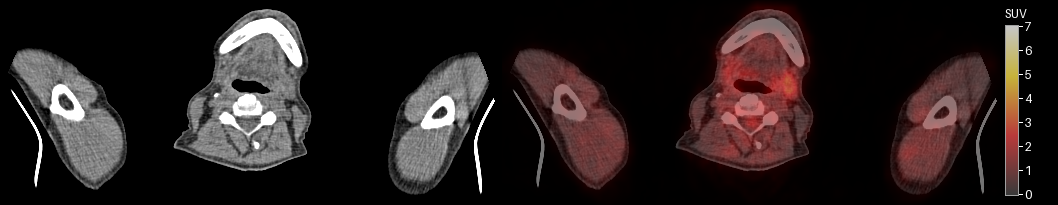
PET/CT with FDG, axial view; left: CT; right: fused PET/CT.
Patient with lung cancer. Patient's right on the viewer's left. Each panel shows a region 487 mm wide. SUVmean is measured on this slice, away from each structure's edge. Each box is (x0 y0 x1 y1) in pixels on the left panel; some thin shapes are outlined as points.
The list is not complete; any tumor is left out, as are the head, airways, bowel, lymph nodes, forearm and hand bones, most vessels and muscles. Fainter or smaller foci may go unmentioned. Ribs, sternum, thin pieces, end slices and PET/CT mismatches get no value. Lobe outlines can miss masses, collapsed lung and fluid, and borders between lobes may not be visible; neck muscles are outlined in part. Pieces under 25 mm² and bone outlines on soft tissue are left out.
Level of the middle cervical spine.
[{"structure": "left humerus", "location": "(420 96 454 129)", "uptake": "SUVmean 0.8"}, {"structure": "right humerus", "location": "(51 85 84 121)", "uptake": "SUVmean 0.8"}, {"structure": "cervical vertebrae (parts of two levels)", "location": "(237 95 254 106) and (252 102 261 114) and (234 104 244 114) and (262 111 274 123) and (220 113 238 127) and (254 141 258 147)"}]
A focus of increased uptake lies at the level of the middle of the neck, left of the midline, in front of the spine, at (281 75 291 93); peak SUV 3.1 in this picture.